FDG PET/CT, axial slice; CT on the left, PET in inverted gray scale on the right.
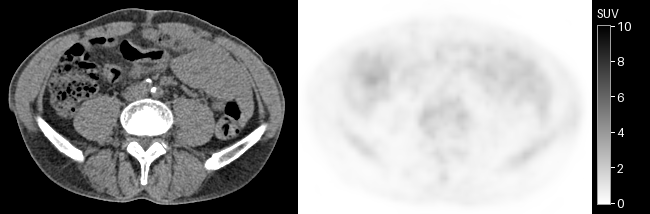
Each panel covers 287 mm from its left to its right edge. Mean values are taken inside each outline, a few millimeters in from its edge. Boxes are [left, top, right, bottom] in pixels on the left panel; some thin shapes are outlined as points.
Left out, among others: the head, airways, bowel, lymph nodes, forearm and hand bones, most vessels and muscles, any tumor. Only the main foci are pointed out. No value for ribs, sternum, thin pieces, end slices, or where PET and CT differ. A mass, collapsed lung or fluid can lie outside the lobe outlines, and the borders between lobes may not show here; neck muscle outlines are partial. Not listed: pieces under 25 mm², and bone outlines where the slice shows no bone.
Lower abdomen, at the iliac crests.
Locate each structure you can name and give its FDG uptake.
Left common iliac artery: [151, 87, 163, 96]. Right common iliac artery: [140, 79, 150, 90]. Left paraspinal muscles [151, 156, 203, 198]: mean SUV 0.5. Right paraspinal muscles, [87, 153, 138, 195], mean SUV 0.4. Left psoas muscle [174, 99, 212, 143]: mean SUV 0.6. The right psoas muscle is at [74, 96, 119, 140], mean SUV 0.6. Left iliac bone, outline 262,124 267,124 266,129 244,152 216,169 205,167 205,162 213,154 241,141, mean SUV 1.4. The right iliac bone is at outline 37,114 65,141 81,151 83,161 74,160 62,152 43,133 36,121, mean SUV 1.3. Vertebra, [120, 99, 172, 135] and outline 131,142 136,142 145,153 153,144 161,145 164,150 164,153 150,162 144,184 140,181 142,165 127,150, mean SUV 1.6.